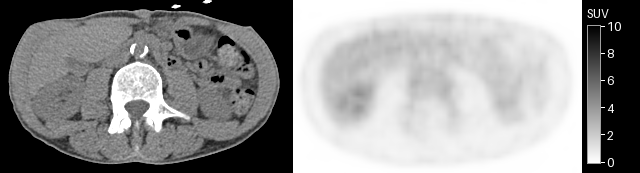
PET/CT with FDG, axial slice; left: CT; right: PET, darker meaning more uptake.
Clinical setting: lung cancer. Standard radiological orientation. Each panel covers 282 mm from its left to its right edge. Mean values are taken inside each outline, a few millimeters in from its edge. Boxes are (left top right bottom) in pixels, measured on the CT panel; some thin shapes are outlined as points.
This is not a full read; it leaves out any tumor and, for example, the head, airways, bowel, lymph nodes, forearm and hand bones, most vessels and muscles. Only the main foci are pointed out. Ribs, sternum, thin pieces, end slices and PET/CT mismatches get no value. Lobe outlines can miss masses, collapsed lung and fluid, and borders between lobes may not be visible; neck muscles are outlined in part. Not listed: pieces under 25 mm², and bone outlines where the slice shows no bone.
The slice passes through the abdomen.
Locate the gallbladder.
At (68 59 78 66).
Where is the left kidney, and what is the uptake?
At (201 94 229 117); mean SUV 2.3, similar to the liver.
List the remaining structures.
Left paraspinal muscles: (144 121 200 160); mean SUV 0.6
Left psoas muscle: (165 68 197 112); mean SUV 0.8
Aorta: (130 41 147 56)
Liver: (27 25 106 95); mean SUV 2.4
Stomach with its contents: (172 27 212 55); mean SUV 1.7, below the liver
Right psoas muscle: (81 68 109 115); mean SUV 0.8
Right kidney: (35 81 78 117); mean SUV 3.1, above the liver
Vertebrae (parts of two levels): (108 62 187 132) and (119 118 129 132) and (147 119 152 124); mean SUV 2.2
Right paraspinal muscles: (73 127 132 161); mean SUV 0.6
IVC: (108 50 127 64)
On PET there is increased uptake at (63 91 69 95), in or next to the right kidney (SUV up to 4.3 here).